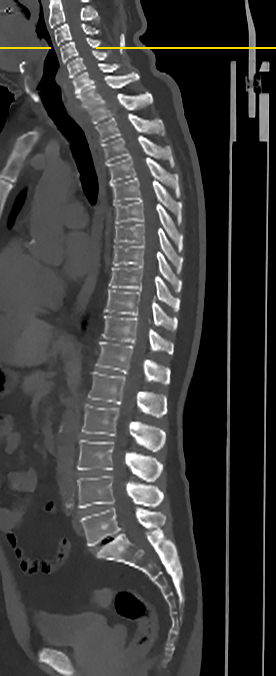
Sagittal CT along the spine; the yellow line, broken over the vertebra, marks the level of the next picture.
The line runs through the body of C4.
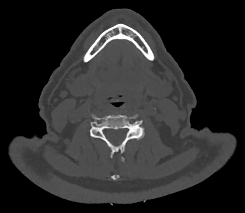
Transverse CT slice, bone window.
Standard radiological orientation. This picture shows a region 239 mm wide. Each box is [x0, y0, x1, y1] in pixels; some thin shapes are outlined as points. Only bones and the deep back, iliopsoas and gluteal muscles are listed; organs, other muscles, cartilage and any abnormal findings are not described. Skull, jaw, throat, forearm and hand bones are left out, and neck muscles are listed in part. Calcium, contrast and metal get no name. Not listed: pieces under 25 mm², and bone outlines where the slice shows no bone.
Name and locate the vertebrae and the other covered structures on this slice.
C4: [88, 113, 144, 143].